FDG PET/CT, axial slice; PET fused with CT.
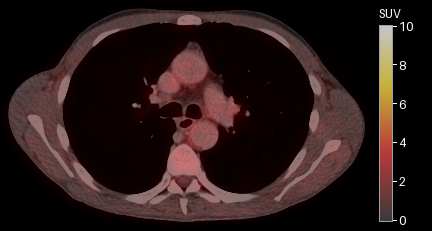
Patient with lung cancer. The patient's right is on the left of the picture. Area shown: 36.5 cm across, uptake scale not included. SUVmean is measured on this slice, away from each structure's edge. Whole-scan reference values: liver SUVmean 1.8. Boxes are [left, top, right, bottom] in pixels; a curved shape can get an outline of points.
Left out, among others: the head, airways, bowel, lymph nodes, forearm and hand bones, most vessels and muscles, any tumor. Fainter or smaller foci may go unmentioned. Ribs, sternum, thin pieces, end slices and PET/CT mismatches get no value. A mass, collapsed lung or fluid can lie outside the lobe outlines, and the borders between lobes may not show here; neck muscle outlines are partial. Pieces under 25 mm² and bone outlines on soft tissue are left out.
Chest.
| Structure | Location | Uptake |
|---|---|---|
| left lower lobe | [200, 138, 287, 192] | SUVmean 0.3, well below the liver |
| right lower lobe | [80, 119, 174, 192] | SUVmean 0.3, well below the liver |
| left upper lobe | [192, 24, 313, 164] | SUVmean 0.3, well below the liver |
| right upper lobe | [64, 24, 193, 160] | SUVmean 0.3, well below the liver |
| aorta | [172, 51, 207, 83] and [191, 121, 217, 149] | SUVmean 1.6, similar to the liver |
| pulmonary artery | [205, 85, 231, 124] | SUVmean 1.8, similar to the liver |
| left deep back muscles | [189, 198, 219, 214] | SUVmean 0.8 |
| right deep back muscles | [154, 198, 179, 215] | SUVmean 0.9 |
| left scapula | outline 331,140 338,140 338,147 325,154 307,175 291,185 276,199 289,183 310,168 320,156 327,142 | - |
| right scapula | outline 30,115 36,115 40,118 48,143 57,152 72,175 66,171 30,122 28,118 | - |
| sternum | [178, 15, 200, 24] | - |
| vertebrae (parts of two levels) | [168, 145, 200, 175] and [188, 181, 199, 190] and [168, 182, 180, 192] and [201, 193, 217, 201] and [152, 196, 165, 201] and [180, 198, 187, 212] | SUVmean 2.1 |
| right ribs | [92, 30, 117, 46] and [58, 78, 68, 103] and [58, 127, 68, 150] and [75, 164, 99, 190] and outline 165,174 169,177 166,187 152,198 144,202 137,202 129,198 129,196 144,193 154,188 161,182 | - |
| left ribs | [263, 30, 288, 47] and [309, 76, 319, 93] and [309, 111, 317, 132] and [285, 150, 304, 178] and outline 202,172 206,179 217,188 229,193 251,195 251,197 235,201 220,199 200,183 198,177 | - |